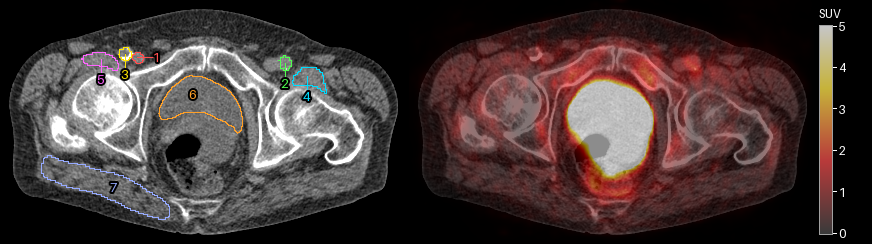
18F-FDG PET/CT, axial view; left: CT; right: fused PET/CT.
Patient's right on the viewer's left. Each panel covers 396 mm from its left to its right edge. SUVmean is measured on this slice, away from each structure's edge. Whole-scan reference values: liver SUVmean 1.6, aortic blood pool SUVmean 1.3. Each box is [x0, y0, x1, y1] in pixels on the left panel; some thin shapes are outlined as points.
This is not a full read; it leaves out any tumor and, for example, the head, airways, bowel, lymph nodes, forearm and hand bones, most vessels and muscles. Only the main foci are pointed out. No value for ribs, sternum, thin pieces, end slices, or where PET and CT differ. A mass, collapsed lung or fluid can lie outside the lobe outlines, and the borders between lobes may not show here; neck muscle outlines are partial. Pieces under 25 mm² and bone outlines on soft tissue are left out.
The slice passes through the pelvis.
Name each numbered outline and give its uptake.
1: right femoral vein
2: left femoral artery
3: right femoral artery
4: left iliopsoas, SUVmean about 1.0
5: right iliopsoas, SUVmean about 0.9
6: urinary bladder, peak over SUV 5, where the scale ends
7: right gluteus maximus, SUVmean about 0.4
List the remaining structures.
Left femoral vein: [264, 58, 279, 71]
Left gluteus maximus: [223, 164, 362, 217]; SUVmean about 0.4
Right gluteus medius: [33, 72, 43, 85] and [44, 120, 49, 134]
Left acetabulum, ischium and pubic bone: outline 210,47 232,52 255,74 277,87 268,107 269,122 273,126 279,124 284,131 294,135 300,145 274,165 253,168 260,133 260,98 252,88 240,90 225,76 209,68 207,55; SUVmean about 1.1
Right hip bone: outline 189,46 202,46 205,62 200,70 184,71 177,79 158,86 149,95 140,137 146,159 127,156 101,142 95,136 101,127 103,129 127,115 132,117 138,106 135,92 129,86 127,90 121,82 124,77 157,66 178,49; SUVmean about 1.0
Sacrum: [172, 198, 219, 219]
Left femur: [274, 87, 363, 164]; SUVmean about 0.4
Right femur: [72, 73, 132, 131] and [51, 115, 86, 148]; SUVmean about 0.5
Increased uptake in or close to the urinary bladder lies at [158, 81, 243, 166]; peak over SUV 5, where the scale ends.
There is also increased uptake at [183, 154, 224, 175] (peak over SUV 5, where the scale ends).